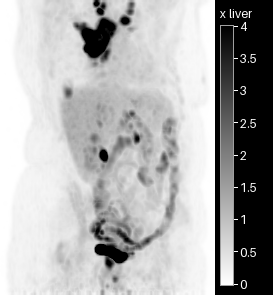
FDG PET of the trunk, maximum intensity projection, seen from 35° right of the front (right anterior oblique), from the shoulders to the upper thighs; darker means more uptake.
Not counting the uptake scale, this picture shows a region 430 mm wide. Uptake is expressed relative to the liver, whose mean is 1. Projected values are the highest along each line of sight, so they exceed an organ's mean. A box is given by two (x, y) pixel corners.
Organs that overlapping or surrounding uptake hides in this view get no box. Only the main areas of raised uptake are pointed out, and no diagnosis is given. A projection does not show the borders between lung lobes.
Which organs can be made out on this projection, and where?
| Structure | Location | Uptake |
|---|---|---|
| liver | (57, 84)-(167, 185) | projected value about 1.1 x the liver's mean |
| left kidney | (115, 102)-(157, 163) | peak over 4 x liver, where the scale ends |
| right kidney | (76, 127)-(110, 175) | peak over 4 x liver, where the scale ends |
| urinary bladder | (93, 242)-(140, 270) | peak over 4 x liver, where the scale ends |
Increased uptake in the chest covers (72, 0)-(132, 68) (peak over 4 x liver, where the scale ends). Focal uptake in the lower chest or upper abdomen, right of the midline, at (62, 87)-(73, 98): peak uptake 2.8 times the liver's mean.
Further increased uptake at (108, 227)-(135, 245), (137, 234)-(155, 250), (156, 152)-(169, 173) and (137, 172)-(145, 183) (highest among them: peak over 4 x liver, where the scale ends) lies outside the named organs, though on this projection it may overlap them. There is also increased uptake at (93, 217)-(116, 246) and (113, 137)-(131, 150) on this projection (highest among them: peak over 4 x liver, where the scale ends).